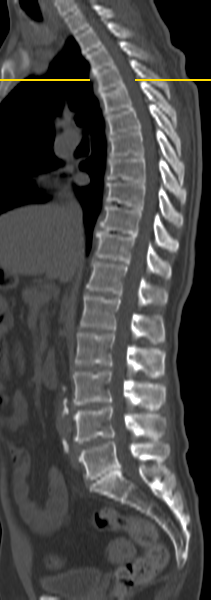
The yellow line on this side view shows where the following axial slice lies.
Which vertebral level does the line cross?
The line crosses the T4 vertebral body.
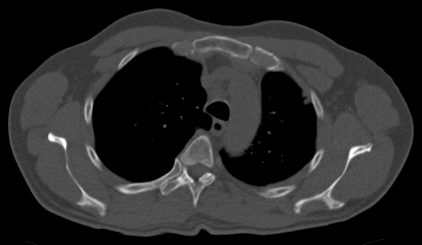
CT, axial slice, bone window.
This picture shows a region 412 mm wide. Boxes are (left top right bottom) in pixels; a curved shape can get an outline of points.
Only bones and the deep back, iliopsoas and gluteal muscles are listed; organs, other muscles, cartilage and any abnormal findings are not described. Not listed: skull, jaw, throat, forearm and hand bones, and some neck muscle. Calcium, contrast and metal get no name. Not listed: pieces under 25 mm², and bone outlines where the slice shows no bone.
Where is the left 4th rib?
At (259 185 293 197).
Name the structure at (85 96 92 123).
Right 3rd rib.
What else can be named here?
Right 5th rib: outline 176,159 180,162 178,173 159,187 130,194 117,187 154,181 168,173
Left 2nd rib: (311 91 322 118)
Left 3rd rib: (308 150 322 172)
Left scapula: outline 365,143 371,144 370,150 350,161 332,190 332,195 343,203 341,206 330,208 320,200 313,200 305,203 299,212 295,210 296,201 321,192 341,174 352,146
Sternum: (191 35 252 59)
T4 vertebra: (180 135 213 166) and (187 175 214 203)
Right 4th rib: (86 145 101 169)
Left 1st rib: (260 49 282 70)
Right scapula: outline 50,132 65,138 69,169 87,193 106,204 103,214 92,206 77,202 80,191 66,168 63,148 48,140
Right deep back muscles: (160 188 190 214)
Left deep back muscles: (200 185 236 211)
Right 2nd rib: (117 50 136 69)
Part of T5: outline 183,167 193,182 183,183 167,194 161,194 161,187 169,181 176,180 183,172 and (200 173 211 182)